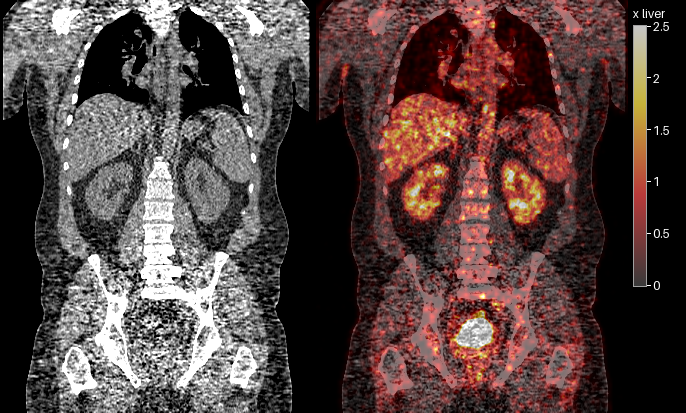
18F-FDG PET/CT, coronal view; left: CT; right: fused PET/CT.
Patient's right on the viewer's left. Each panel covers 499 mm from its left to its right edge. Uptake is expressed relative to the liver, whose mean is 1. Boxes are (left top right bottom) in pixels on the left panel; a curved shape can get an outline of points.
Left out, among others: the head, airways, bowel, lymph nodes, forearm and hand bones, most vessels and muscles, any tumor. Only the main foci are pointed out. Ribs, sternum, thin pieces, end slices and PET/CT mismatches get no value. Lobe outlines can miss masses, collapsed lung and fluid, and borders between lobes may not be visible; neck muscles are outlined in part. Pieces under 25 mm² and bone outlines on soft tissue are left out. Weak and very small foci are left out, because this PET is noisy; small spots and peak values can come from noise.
The plane lies in the middle of the trunk.
Right adrenal gland: (131 142 139 154). The left kidney is at (184 160 229 223), mean uptake 1.5 times the liver's. The right kidney is at (85 163 131 219), mean uptake 1.4 times the liver's. The liver is at (68 95 146 182), mean uptake on this slice 1.1 times the whole liver's mean. Left lower lobe, (182 75 242 121), mean uptake 0.2 times the liver's. Right lower lobe (77 73 148 106): mean uptake 0.3 times the liver's. Right middle lobe at (81 69 120 77). Left upper lobe, (179 13 235 84), mean uptake 0.3 times the liver's. The right upper lobe is at (83 15 142 71), mean uptake 0.2 times the liver's. The spleen is at (203 110 249 184), mean uptake 0.7 times the liver's. The stomach is at (185 122 202 138), mean uptake 0.6 times the liver's. The aorta is at (161 41 182 157), mean uptake 0.9 times the liver's. Portal and splenic vein: (204 145 209 150). Pulmonary artery at (183 54 190 61). The left gluteus maximus is at (237 401 250 412) and (259 322 262 337). Left gluteus medius (218 262 259 343): mean uptake 0.2 times the liver's. Right gluteus medius (59 264 96 350): mean uptake 0.3 times the liver's. The left gluteus minimus is at (219 319 231 342). Right gluteus minimus outline 99,296 102,297 105,305 105,315 101,327 93,335 91,342 80,345 93,324 94,308: mean uptake 0.2 times the liver's. Left psoas, outline 175,190 189,212 196,234 196,242 198,243 196,251 198,255 196,256 195,266 208,265 206,276 199,282 196,280 194,268 182,257 178,240 174,233 176,220 173,213 176,200, mean uptake 0.2 times the liver's. Right psoas (120 196 142 266): mean uptake 0.2 times the liver's. Right iliopsoas, (101 262 126 290), mean uptake 0.2 times the liver's. Left ilium, acetabulum and ischium, outline 216,252 224,252 228,255 218,275 217,283 213,287 210,300 213,326 217,331 220,342 209,358 203,365 199,366 198,370 183,387 178,381 180,375 183,372 187,372 190,367 194,338 200,324 199,315 193,308 196,291 209,283 214,270 213,264, mean uptake 0.5 times the liver's. The right ilium, acetabulum and ischium are at outline 90,255 98,256 104,282 112,292 119,296 123,291 125,308 121,313 120,327 126,344 126,361 135,377 140,379 138,387 134,387 131,384 122,369 110,361 102,347 94,339 105,323 108,305 94,269 87,260, mean uptake 0.5 times the liver's. The sacrum is at (141 284 195 305), mean uptake 0.6 times the liver's. Left femur (229 346 255 387): mean uptake 0.2 times the liver's. Right femur (62 347 95 394): mean uptake 0.3 times the liver's. Left scapula (236 0 262 34): mean uptake 0.4 times the liver's. Right scapula (52 1 79 34): mean uptake 0.4 times the liver's. The vertebrae (parts of 10 levels) are at (150 0 167 5) and (148 4 170 18) and (152 19 168 31) and (157 32 164 36) and (149 163 170 178) and (145 182 173 198) and (143 202 172 219) and (143 224 171 242) and (143 245 174 263) and (141 265 181 283), mean uptake 0.7 times the liver's. Right ribs: (140 6 146 11) and (113 10 126 18) and (94 25 101 31) and (84 42 90 49) and (79 60 83 66) and (74 76 79 82) and (72 94 76 103) and (68 114 71 123) and (63 138 67 147) and (63 161 67 169) and (66 186 70 194). Left ribs: (171 3 179 9) and (190 6 203 15) and (216 22 222 28) and (228 38 232 44) and (232 54 236 62) and (235 69 239 77) and (239 85 243 94) and (244 104 248 113) and (247 126 251 137) and (251 154 255 162) and (249 185 252 192).
On PET there is increased uptake at (190 170 197 181), (194 199 210 208) and (220 192 223 198), in or next to the left kidney (highest among them: peak above 2.5 times the liver's mean, the top of the scale). Increased uptake in or close to the right kidney lies at (93 201 98 204), (94 185 103 195) and (118 170 126 175); brightest of these: peak above 2.5 times the liver's mean, the top of the scale.
Further areas of uptake in the abdomen or pelvis: (139 312 175 348); peak above 2.5 times the liver's mean, the top of the scale.